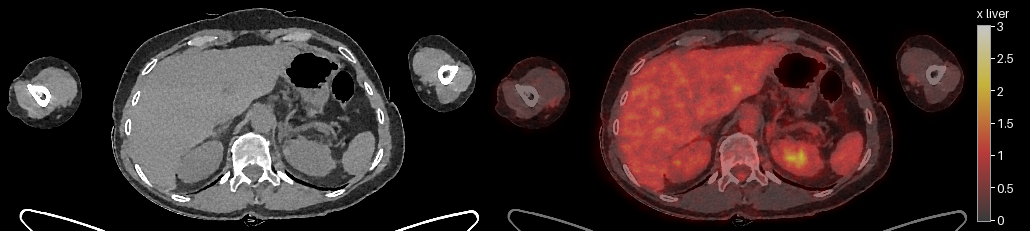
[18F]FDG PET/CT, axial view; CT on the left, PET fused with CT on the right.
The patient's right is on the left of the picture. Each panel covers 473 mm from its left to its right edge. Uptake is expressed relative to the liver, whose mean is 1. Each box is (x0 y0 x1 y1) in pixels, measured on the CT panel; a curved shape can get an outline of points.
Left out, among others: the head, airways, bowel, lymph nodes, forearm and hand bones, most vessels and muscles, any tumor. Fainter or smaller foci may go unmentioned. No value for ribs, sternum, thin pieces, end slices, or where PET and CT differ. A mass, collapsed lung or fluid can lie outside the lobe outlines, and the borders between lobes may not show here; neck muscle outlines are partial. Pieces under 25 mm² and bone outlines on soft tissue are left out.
Abdominal level.
| Structure | Location | Uptake |
|---|---|---|
| left adrenal gland | (278 122 291 139) | - |
| right adrenal gland | (210 122 229 135) | - |
| left kidney | (282 137 335 176) | mean uptake 1.2 times the liver's |
| right kidney | (175 140 222 182) | - |
| liver | (132 45 295 188) | mean uptake on this slice 1.0 times the whole liver's mean |
| pancreas | (318 124 329 133) | - |
| spleen | (342 133 375 173) | mean uptake 1.0 times the liver's |
| stomach | (282 48 338 105) | mean uptake 0.3 times the liver's |
| aorta | (252 111 274 132) | mean uptake 0.8 times the liver's |
| inferior vena cava | (221 111 238 122) | - |
| portal and splenic vein | (315 119 335 130) | - |
| left deep back muscles | (262 186 317 208) | mean uptake 0.2 times the liver's |
| right deep back muscles | (197 186 251 208) | mean uptake 0.2 times the liver's |
| left humerus | (438 63 458 84) | mean uptake 0.2 times the liver's |
| right humerus | (28 83 50 105) | mean uptake 0.1 times the liver's |
| vertebra | (230 136 280 191) | mean uptake 0.7 times the liver's |
| right ribs | (141 60 156 74) and (132 92 139 105) and (125 120 130 134) and (135 166 151 187) and (221 171 230 182) and (172 195 190 202) | - |
| left ribs | (340 47 354 62) and (365 83 371 94) and (379 109 384 123) and (369 149 382 170) and (276 170 292 182) and (325 189 344 196) | - |